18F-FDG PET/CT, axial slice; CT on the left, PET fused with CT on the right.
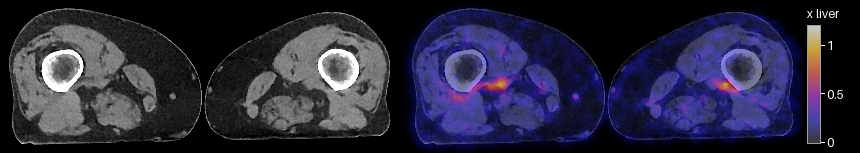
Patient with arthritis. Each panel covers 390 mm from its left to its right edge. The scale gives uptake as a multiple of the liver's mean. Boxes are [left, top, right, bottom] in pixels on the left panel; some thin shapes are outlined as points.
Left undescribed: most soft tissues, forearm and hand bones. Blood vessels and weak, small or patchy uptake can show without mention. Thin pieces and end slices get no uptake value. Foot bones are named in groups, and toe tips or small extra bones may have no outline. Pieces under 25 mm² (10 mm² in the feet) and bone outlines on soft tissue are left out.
Thigh level.
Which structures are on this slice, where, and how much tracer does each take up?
Left femur [318, 49, 358, 89]: about 0.1 x liver. The right femur is at [41, 49, 82, 91], about 0.1 x liver.